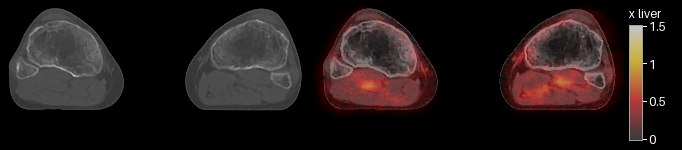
PET/CT with FDG, axial slice (bone window); CT on the left, PET fused with CT on the right.
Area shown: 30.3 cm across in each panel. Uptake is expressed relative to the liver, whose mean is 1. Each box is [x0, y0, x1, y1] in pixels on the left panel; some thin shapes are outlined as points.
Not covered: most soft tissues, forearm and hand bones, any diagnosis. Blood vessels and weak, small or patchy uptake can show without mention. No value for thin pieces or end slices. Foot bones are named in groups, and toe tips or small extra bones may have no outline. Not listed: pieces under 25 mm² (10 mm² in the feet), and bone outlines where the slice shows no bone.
Level of the knees.
Anatomy and uptake:
Left fibula: [269, 66, 293, 88]; mean uptake 0.1 times the liver's
Right fibula: [14, 57, 38, 77]; mean uptake 0.1 times the liver's
Left tibia: [211, 19, 288, 73]; mean uptake 0.1 times the liver's
Right tibia: [27, 19, 103, 76]; mean uptake 0.1 times the liver's